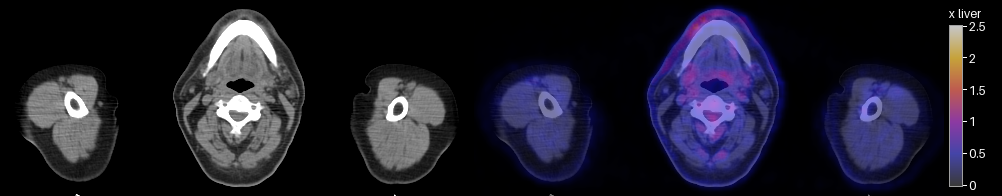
FDG PET/CT, axial view; left: CT; right: fused PET/CT.
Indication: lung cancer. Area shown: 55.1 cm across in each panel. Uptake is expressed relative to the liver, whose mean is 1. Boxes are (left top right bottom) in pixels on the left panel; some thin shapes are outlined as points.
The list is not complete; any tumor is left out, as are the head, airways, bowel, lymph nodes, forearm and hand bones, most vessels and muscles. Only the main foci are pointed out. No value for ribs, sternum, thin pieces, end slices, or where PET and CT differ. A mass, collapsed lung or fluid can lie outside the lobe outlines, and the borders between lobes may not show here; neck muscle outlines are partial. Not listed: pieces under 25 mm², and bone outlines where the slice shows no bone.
Level of the middle cervical spine.
[{"structure": "left humerus", "location": "(386 98 407 121)", "uptake": "mean uptake 0.4 times the liver's"}, {"structure": "right humerus", "location": "(65 92 87 117)", "uptake": "mean uptake 0.2 times the liver's"}, {"structure": "cervical vertebra", "location": "(216 96 262 135)", "uptake": "mean uptake 0.7 times the liver's"}]